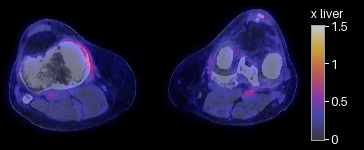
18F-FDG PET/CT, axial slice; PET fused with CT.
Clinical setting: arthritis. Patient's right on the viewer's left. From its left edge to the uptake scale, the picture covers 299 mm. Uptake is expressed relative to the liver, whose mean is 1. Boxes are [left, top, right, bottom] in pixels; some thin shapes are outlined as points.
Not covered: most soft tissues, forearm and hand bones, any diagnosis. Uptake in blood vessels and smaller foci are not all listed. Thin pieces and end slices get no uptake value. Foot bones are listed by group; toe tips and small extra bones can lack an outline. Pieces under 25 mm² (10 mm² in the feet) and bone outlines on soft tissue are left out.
At or near the knees.
| Structure | Location | Uptake |
|---|---|---|
| left femur | [262, 51, 281, 81] and [216, 42, 235, 69] | - |
| right fibula | [22, 94, 32, 101] | - |
| left tibia | [212, 54, 265, 87] | - |
| right tibia | [19, 40, 89, 92] | about 0.1 x liver |